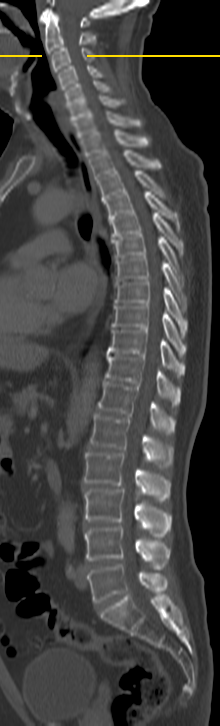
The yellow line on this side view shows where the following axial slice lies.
The slice is at C3.
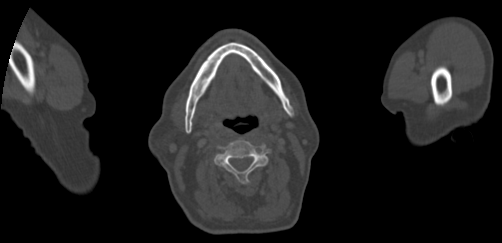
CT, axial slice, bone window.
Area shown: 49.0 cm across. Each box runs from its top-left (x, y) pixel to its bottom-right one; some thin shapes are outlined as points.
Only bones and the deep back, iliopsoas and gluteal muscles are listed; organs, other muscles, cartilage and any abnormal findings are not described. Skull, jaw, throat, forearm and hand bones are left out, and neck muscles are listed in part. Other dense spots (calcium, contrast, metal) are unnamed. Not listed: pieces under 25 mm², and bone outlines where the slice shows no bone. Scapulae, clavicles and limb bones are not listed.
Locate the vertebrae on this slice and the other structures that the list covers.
C3 vertebra at (214, 141) to (270, 183).